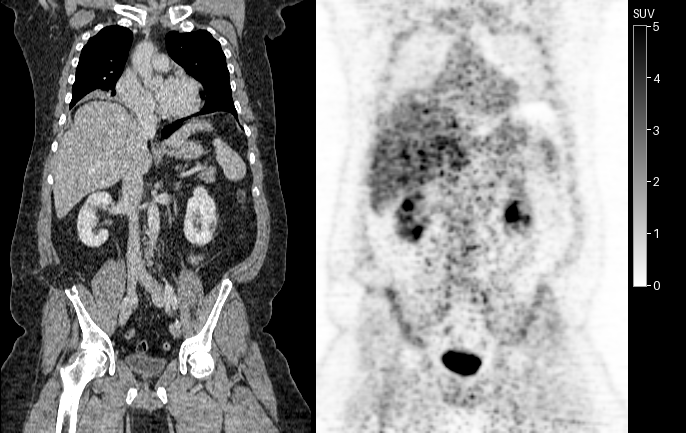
FDG PET/CT, coronal reformat; CT on the left, PET in inverted gray scale on the right.
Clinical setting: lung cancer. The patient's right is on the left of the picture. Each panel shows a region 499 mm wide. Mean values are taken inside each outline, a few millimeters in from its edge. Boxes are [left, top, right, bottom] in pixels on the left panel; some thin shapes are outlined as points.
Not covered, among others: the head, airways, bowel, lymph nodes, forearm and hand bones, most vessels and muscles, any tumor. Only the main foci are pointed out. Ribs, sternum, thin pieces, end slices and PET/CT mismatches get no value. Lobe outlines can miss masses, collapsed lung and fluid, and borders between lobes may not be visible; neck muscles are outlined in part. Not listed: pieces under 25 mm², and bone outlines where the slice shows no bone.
The plane lies in the middle of the trunk.
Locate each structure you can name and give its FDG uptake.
Left adrenal gland: [174, 182, 179, 188]. The urinary bladder is at [125, 354, 165, 374], peak above SUV 5, the top of the scale. Left kidney [183, 186, 215, 245]: SUVmean 2.7. The right kidney is at [77, 191, 111, 246], SUVmean 3.5. Liver [52, 116, 151, 218] and outline 188,124 206,124 209,128 193,130 175,147 165,143 172,133: SUVmean 3.0. Left lower lobe: outline 212,107 226,107 227,109 234,109 236,119 235,116 229,111 222,110 210,111 209,113 199,113 196,115 197,112 206,111 and outline 185,118 184,121 182,122 181,125 178,128 175,128 174,130 172,130 170,134 168,134 167,136 163,136 162,129 164,127 172,126 174,122 176,122 177,120 184,120. Right middle lobe [71, 75, 119, 102]: SUVmean 0.7. Left upper lobe [165, 30, 234, 110]: SUVmean 0.5. Right upper lobe [76, 26, 131, 78]: SUVmean 0.6. Pancreas, [197, 167, 215, 183], SUVmean 1.3. Spleen, [213, 137, 246, 179], SUVmean 1.4. Stomach [162, 141, 203, 158]: SUVmean 2.2. The myocardium is at outline 175,75 187,75 198,82 199,108 189,117 171,121 163,117 159,111 159,105 165,111 180,112 187,109 191,102 190,86 184,81 171,80, SUVmean 1.6. Left atrium: [155, 81, 168, 102]. Right atrium, [116, 73, 153, 113], SUVmean 1.7. Left ventricle [161, 81, 190, 111]: SUVmean 2.1. The aorta is at [132, 43, 159, 87] and [147, 202, 159, 245], SUVmean 1.9. Left iliac artery: [164, 281, 177, 308] and [174, 321, 179, 327]. Right iliac artery at [120, 296, 126, 308]. The left iliac vein is at [143, 277, 166, 306] and [169, 324, 180, 336], SUVmean 2.0. Right iliac vein outline 130,270 135,270 138,275 135,279 135,288 128,318 123,323 119,323 119,315 127,305 127,274: SUVmean 2.1. Inferior vena cava, [122, 163, 142, 265] and [136, 112, 156, 145], SUVmean 1.9. Portal and splenic vein: outline 196,165 201,165 203,168 200,168 199,170 194,171 189,175 183,175 182,177 179,175 183,171 189,171 192,167 195,167. Pulmonary artery [151, 54, 168, 70]: SUVmean 2.0. Left gluteus medius [228, 291, 246, 346]: SUVmean 1.4. Right gluteus medius [41, 292, 67, 363]: SUVmean 1.0. Left gluteus minimus [214, 306, 231, 355]: SUVmean 1.2. Right gluteus minimus [62, 298, 79, 359]: SUVmean 0.9. Left iliopsoas, [177, 272, 220, 336] and [214, 362, 226, 402], SUVmean 1.2. Right iliopsoas, [75, 261, 123, 333], SUVmean 1.1. Left ilium and acetabulum, outline 226,277 228,277 231,286 221,304 217,320 212,328 209,341 210,348 209,350 199,351 187,359 185,372 182,374 180,372 180,347 185,339 195,336 205,325 219,297 222,281, SUVmean 1.7. Left pubic bone [157, 386, 167, 404]: SUVmean 1.5. Right ilium and acetabulum, outline 72,285 76,289 76,295 81,305 92,321 106,334 111,345 114,362 112,374 108,372 109,362 102,355 95,351 84,351 80,346 83,337 79,317 73,302 65,293 65,289, SUVmean 1.9. The right pubic bone is at [126, 388, 134, 404]. Left clavicle, [169, 6, 190, 21], SUVmean 1.7. Right clavicle [115, 4, 145, 23]: SUVmean 1.7. Left femur [188, 351, 213, 378]: SUVmean 0.7. Right femur, [55, 349, 106, 432], SUVmean 1.2. The right ribs are at [118, 19, 131, 25] and [94, 24, 101, 31] and [82, 34, 88, 38] and [76, 43, 81, 50] and [72, 58, 78, 66] and [68, 75, 74, 83] and [65, 94, 70, 102] and [59, 114, 64, 125] and [51, 141, 56, 151] and [48, 174, 51, 183]. The left ribs are at [182, 22, 192, 31] and [207, 28, 213, 35] and [218, 37, 225, 44] and [224, 51, 229, 57] and [228, 64, 232, 72] and [230, 81, 234, 91] and [235, 101, 239, 113] and [244, 126, 249, 134] and [250, 152, 253, 162] and [253, 187, 258, 194].
On PET there is increased uptake at [189, 201, 206, 222] and [210, 216, 212, 220], in or next to the left kidney (brightest of these: peak above SUV 5, the top of the scale). On PET there is increased uptake at [86, 199, 96, 211], [90, 216, 94, 218] and [94, 225, 106, 239], in or next to the right kidney (highest among them: peak above SUV 5, the top of the scale).